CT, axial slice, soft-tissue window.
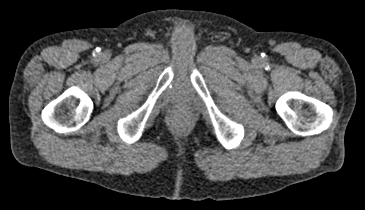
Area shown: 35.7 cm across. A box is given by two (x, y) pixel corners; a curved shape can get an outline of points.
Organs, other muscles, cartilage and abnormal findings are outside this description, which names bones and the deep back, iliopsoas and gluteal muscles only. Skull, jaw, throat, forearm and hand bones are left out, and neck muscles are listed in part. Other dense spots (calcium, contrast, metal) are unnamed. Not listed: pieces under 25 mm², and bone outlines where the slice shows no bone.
Pelvis.
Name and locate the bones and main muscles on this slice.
Left inferior pubic (ischiopubic) ramus and ischium at outline (192, 70) (200, 73) (218, 111) (243, 127) (243, 137) (235, 148) (225, 148) (219, 141) (190, 80). The right inferior pubic (ischiopubic) ramus and ischium are at outline (169, 67) (171, 80) (155, 99) (137, 140) (127, 143) (119, 135) (119, 119) (144, 105) (159, 75). Left femur: (276, 91)-(332, 135). Right femur: (41, 86)-(92, 132). Left gluteus maximus: (198, 139)-(327, 180). The right gluteus maximus is at (37, 133)-(163, 172). Left iliopsoas at (274, 68)-(299, 90). The right iliopsoas is at (70, 71)-(89, 87).